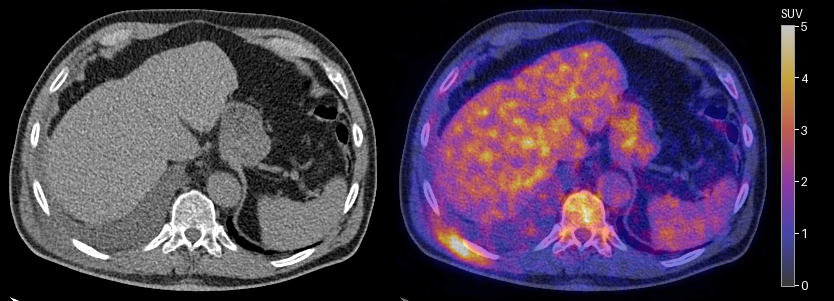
18F-FDG PET/CT, axial view; left: CT; right: fused PET/CT.
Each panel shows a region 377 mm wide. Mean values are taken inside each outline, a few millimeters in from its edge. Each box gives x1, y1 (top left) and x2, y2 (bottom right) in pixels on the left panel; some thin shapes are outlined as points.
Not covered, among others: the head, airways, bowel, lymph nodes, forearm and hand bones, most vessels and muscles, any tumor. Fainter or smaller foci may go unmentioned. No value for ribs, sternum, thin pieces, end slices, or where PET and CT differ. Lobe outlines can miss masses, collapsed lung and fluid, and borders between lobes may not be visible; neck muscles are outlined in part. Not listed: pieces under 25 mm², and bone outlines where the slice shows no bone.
Abdomen.
Outlined structures:
- Liver: x1=45 y1=41 x2=238 y2=225; SUVmean about 2.7
- Spleen: x1=259 y1=178 x2=345 y2=249; SUVmean about 2.2
- Stomach: x1=219 y1=101 x2=270 y2=165; SUVmean about 2.7; within 1 cm of its outline or inside it: peak SUV 4.4 in this picture
- Aorta: x1=206 y1=172 x2=241 y2=206; SUVmean about 1.9
- Inferior vena cava: x1=169 y1=146 x2=185 y2=160
- Portal and splenic vein: x1=293 y1=172 x2=298 y2=178
- Left deep back muscles: x1=196 y1=253 x2=264 y2=275; SUVmean about 0.9
- Right deep back muscles: x1=129 y1=250 x2=187 y2=272; SUVmean about 1.1
- Vertebra: x1=163 y1=190 x2=221 y2=255; SUVmean about 2.7 away from the foci
- Right ribs: x1=51 y1=69 x2=67 y2=91 and x1=31 y1=121 x2=39 y2=145 and x1=34 y1=179 x2=48 y2=212 and x1=144 y1=225 x2=170 y2=249 and x1=72 y1=240 x2=107 y2=259
- Left ribs: x1=329 y1=73 x2=347 y2=97 and x1=354 y1=124 x2=361 y2=145 and x1=345 y1=183 x2=358 y2=211 and x1=217 y1=227 x2=236 y2=249 and x1=271 y1=249 x2=313 y2=266
There is a focus of increased uptake in the spine (peak over SUV 5, where the scale ends), at x1=190 y1=205 x2=201 y2=223. There is a focus of increased uptake in the spine (peak SUV 4.7 in this picture), at x1=187 y1=195 x2=196 y2=202. There is a focus of increased uptake in the spine (peak SUV 4.6 in this picture), at x1=178 y1=204 x2=185 y2=210.
Further areas of uptake in the abdomen or pelvis: x1=54 y1=235 x2=85 y2=256; peak over SUV 5, where the scale ends.